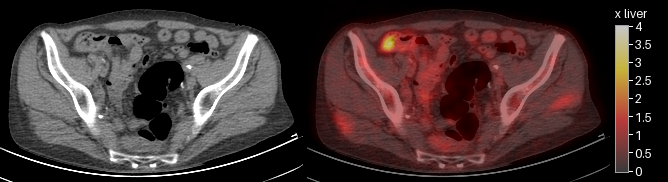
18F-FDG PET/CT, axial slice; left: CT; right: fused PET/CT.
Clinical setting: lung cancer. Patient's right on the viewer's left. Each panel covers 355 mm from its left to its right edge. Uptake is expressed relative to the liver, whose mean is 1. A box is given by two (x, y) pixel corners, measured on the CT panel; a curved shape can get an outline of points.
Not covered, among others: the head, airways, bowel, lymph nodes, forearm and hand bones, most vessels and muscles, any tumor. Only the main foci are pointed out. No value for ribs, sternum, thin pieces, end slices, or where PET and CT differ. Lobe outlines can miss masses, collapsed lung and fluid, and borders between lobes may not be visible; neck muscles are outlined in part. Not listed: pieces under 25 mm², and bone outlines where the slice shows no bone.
Pelvis.
[{"structure": "left iliac artery", "location": "(185, 63)-(190, 70)"}, {"structure": "right iliac artery", "location": "(100, 58)-(104, 62)"}, {"structure": "left external iliac vein", "location": "(186, 76)-(195, 87)"}, {"structure": "right external iliac vein", "location": "(100, 66)-(106, 76)"}, {"structure": "left gluteus maximus", "location": "outline (248, 113) (260, 116) (262, 123) (252, 129) (224, 137) (194, 156) (185, 155) (192, 144) (217, 124)", "uptake": "mean uptake 0.3 times the liver's"}, {"structure": "right gluteus maximus", "location": "outline (30, 110) (59, 121) (92, 140) (104, 150) (106, 158) (100, 159) (79, 149) (45, 140) (30, 126) (27, 117)", "uptake": "mean uptake 0.6 times the liver's"}, {"structure": "left gluteus medius", "location": "(216, 54)-(274, 117)", "uptake": "mean uptake 0.6 times the liver's"}, {"structure": "right gluteus medius", "location": "(19, 49)-(76, 119)", "uptake": "mean uptake 0.5 times the liver's"}, {"structure": "left gluteus minimus", "location": "outline (255, 46) (259, 46) (262, 53) (251, 78) (233, 94) (224, 98) (225, 92) (245, 72) (250, 52)"}, {"structure": "right gluteus minimus", "location": "outline (36, 44) (42, 47) (47, 68) (67, 92) (68, 98) (41, 74) (36, 61)"}, {"structure": "left iliopsoas", "location": "(190, 37)-(244, 85)", "uptake": "mean uptake 0.5 times the liver's"}, {"structure": "right iliopsoas", "location": "(58, 44)-(97, 84)", "uptake": "mean uptake 0.5 times the liver's"}, {"structure": "left ilium", "location": "outline (250, 34) (256, 37) (256, 41) (241, 77) (219, 97) (212, 112) (196, 128) (194, 103) (197, 96) (204, 88) (217, 83) (233, 69)", "uptake": "mean uptake 0.8 times the liver's"}, {"structure": "right ilium", "location": "outline (42, 32) (53, 42) (63, 68) (88, 90) (95, 109) (92, 125) (88, 125) (81, 117) (69, 91) (51, 73)", "uptake": "mean uptake 1.0 times the liver's"}, {"structure": "sacrum", "location": "(110, 151)-(177, 166)"}]
There is increased uptake outside the named organs at (75, 36)-(87, 49) (peak uptake 3.3 times the liver's mean).